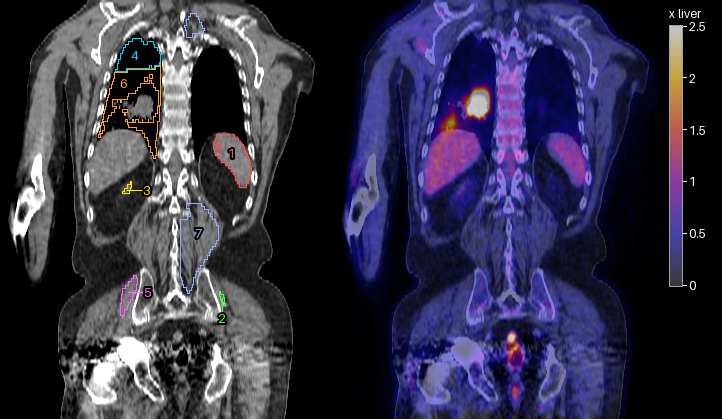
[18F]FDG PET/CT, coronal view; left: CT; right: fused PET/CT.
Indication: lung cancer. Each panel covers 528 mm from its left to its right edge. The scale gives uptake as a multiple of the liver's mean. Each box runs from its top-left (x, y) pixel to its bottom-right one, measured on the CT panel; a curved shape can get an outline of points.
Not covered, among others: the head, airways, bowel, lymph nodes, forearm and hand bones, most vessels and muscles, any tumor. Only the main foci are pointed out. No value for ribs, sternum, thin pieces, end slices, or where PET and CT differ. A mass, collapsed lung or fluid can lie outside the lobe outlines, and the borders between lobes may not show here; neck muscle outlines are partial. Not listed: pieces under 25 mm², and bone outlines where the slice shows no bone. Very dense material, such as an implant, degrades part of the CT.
The plane lies in the back part of the trunk.
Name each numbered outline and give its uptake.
1: spleen, about 0.9 x liver
2: left gluteus medius
3: right kidney
4: upper lobe of the right lung, about 0.3 x liver
5: right gluteus medius, about 0.3 x liver
6: lower lobe of the right lung, about 0.4 x liver
7: left paraspinal muscles, about 0.3 x liver
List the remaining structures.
Liver: (89, 131) to (146, 193); mean uptake on this slice 1.1 times the whole liver's mean
Lower lobe of the left lung: (191, 47) to (245, 158); about 0.3 x liver
Upper lobe of the left lung: (219, 47) to (232, 62)
Right paraspinal muscles: (130, 209) to (171, 293) and (158, 9) to (177, 37); about 0.3 x liver
Left gluteus maximus: (223, 281) to (267, 418); about 0.3 x liver
Right gluteus maximus: (78, 288) to (116, 340); about 0.4 x liver
Left pelvic bone: (205, 344) to (231, 402); about 0.3 x liver
Left iliac bone: (197, 269) to (220, 321); about 0.6 x liver
Right pelvic bone: (119, 338) to (163, 399); about 0.5 x liver
Right iliac bone: (132, 269) to (154, 324); about 0.6 x liver
Sacrum: (147, 285) to (207, 321); about 0.4 x liver
Right femur: (83, 360) to (115, 405) and (108, 335) to (137, 371) and (83, 366) to (86, 374); about 0.3 x liver
Right humerus: (29, 153) to (44, 202); about 0.1 x liver
Left scapula: outline (222, 19) (228, 19) (229, 22) (236, 22) (237, 19) (252, 19) (253, 24) (246, 27) (243, 33) (244, 37) (251, 41) (256, 53) (257, 65) (262, 69) (262, 80) (257, 90) (254, 87) (256, 59) (253, 50) (249, 43) (243, 43) (241, 34) (237, 33) (236, 30) (232, 30) (231, 27) (227, 27); about 0.4 x liver
Right scapula: outline (100, 3) (111, 3) (113, 12) (119, 13) (120, 16) (122, 13) (132, 13) (136, 6) (138, 6) (138, 12) (128, 15) (127, 18) (121, 18) (120, 21) (114, 21) (107, 30) (103, 31) (99, 44) (98, 65) (95, 59) (92, 58) (92, 50) (97, 49) (100, 31) (107, 24) (106, 16) (101, 12); about 0.6 x liver
Vertebrae (parts of 16 levels): (180, 13) to (184, 21) and (177, 28) to (184, 40) and (160, 31) to (190, 49) and (193, 34) to (201, 43) and (167, 47) to (175, 62) and (182, 47) to (190, 58) and (164, 66) to (187, 80) and (164, 81) to (187, 96) and (164, 97) to (187, 112) and (163, 116) to (187, 130) and (162, 131) to (187, 146) and (163, 150) to (170, 162) and (180, 150) to (187, 162) and (163, 169) to (171, 193) and (177, 169) to (187, 196) and (149, 188) to (165, 202) and (183, 188) to (190, 202) and (169, 197) to (179, 212) and (159, 209) to (163, 218) and (186, 209) to (188, 215) and (172, 219) to (176, 234) and (170, 238) to (177, 255) and (172, 256) to (177, 271) and (172, 272) to (178, 280); about 0.9 x liver
Right ribs: outline (139, 22) (146, 22) (146, 27) (141, 27) (140, 30) (134, 30) (133, 33) (130, 33) (129, 37) (127, 37) (126, 40) (124, 40) (125, 34) (127, 34) (128, 31) (131, 30) (131, 28) (134, 28) (135, 25) (138, 25) and (149, 28) to (157, 37) and (159, 44) to (163, 52) and (109, 53) to (116, 68) and (162, 59) to (166, 68) and (103, 72) to (109, 83) and (100, 91) to (105, 99) and (98, 106) to (102, 115) and (92, 122) to (98, 133) and (88, 144) to (92, 158) and (158, 150) to (161, 158) and (84, 172) to (88, 187) and (155, 175) to (160, 183) and (87, 206) to (91, 221)
Left ribs: (205, 34) to (216, 43) and (194, 47) to (200, 55) and (230, 50) to (240, 65) and (188, 63) to (192, 71) and (239, 72) to (245, 80) and (188, 78) to (190, 83) and (242, 88) to (248, 96) and (243, 103) to (249, 115) and (245, 122) to (249, 133) and (249, 144) to (253, 158) and (189, 150) to (193, 158) and (252, 172) to (256, 183) and (191, 175) to (197, 187) and (246, 197) to (251, 208) and (233, 216) to (237, 224)
A focus of increased uptake lies in the right lung field, in or next to the lower lobe of the right lung, at (130, 88) to (156, 118); peak above the display maximum of 2.5 x liver. A focus of increased uptake lies in the chest, right of the midline, next to the lower lobe of the right lung, at (114, 113) to (121, 127); up to 2.4 x liver.
There is increased uptake outside the named organs at (174, 335) to (179, 340) (peak above the display maximum of 2.5 x liver).